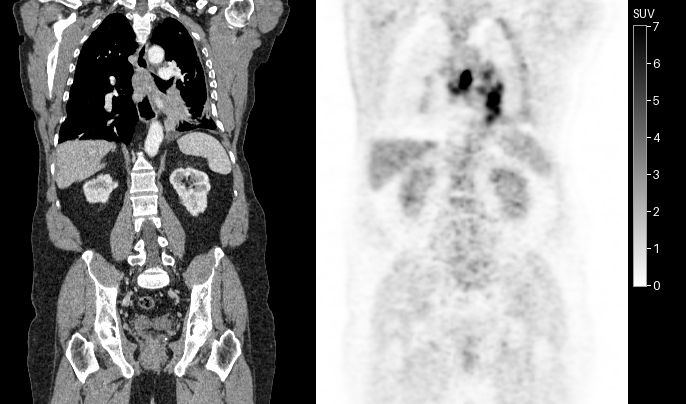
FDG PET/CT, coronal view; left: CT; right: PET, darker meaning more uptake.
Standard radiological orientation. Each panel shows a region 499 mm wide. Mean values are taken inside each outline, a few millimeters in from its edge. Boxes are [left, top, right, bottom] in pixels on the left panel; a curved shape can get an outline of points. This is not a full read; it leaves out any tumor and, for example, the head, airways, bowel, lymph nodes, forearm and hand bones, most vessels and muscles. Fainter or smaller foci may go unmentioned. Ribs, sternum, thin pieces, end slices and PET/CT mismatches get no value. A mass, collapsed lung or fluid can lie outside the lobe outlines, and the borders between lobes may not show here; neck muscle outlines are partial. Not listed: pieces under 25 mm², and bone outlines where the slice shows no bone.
The plane lies in the back part of the trunk.
Anatomy and uptake:
- Right adrenal gland: [112, 145, 115, 150]
- Left kidney: [169, 167, 209, 215]; SUVmean 2.2
- Right kidney: [82, 174, 117, 202]; SUVmean 2.3
- Liver: [56, 140, 114, 188]; SUVmean 2.3
- Left lower lobe: [188, 98, 202, 115] and [204, 120, 215, 128] and [178, 124, 191, 130]
- Right lower lobe: [58, 63, 137, 143]; SUVmean 0.4
- Right middle lobe: [70, 81, 89, 90]
- Left upper lobe: [152, 18, 207, 105]; SUVmean 0.7
- Right upper lobe: [73, 12, 135, 82]; SUVmean 0.4
- Spleen: [177, 132, 231, 174]; SUVmean 1.8
- Aorta: [144, 121, 162, 156] and [148, 46, 163, 63]; SUVmean 1.8
- Pulmonary artery: [157, 66, 171, 78]
- Left gluteus medius: [218, 257, 246, 326]; SUVmean 0.9
- Right gluteus medius: [56, 259, 84, 341]; SUVmean 0.9
- Left gluteus minimus: [210, 282, 222, 329]; SUVmean 1.1
- Right gluteus minimus: [77, 282, 95, 332]; SUVmean 1.0
- Left psoas: [158, 194, 182, 253]; SUVmean 1.1
- Left iliopsoas: [186, 257, 211, 282]; SUVmean 0.8
- Right psoas: [112, 195, 131, 257]; SUVmean 1.0
- Right iliopsoas: [93, 255, 118, 283]; SUVmean 0.9
- Left ilium, acetabulum and ischium: outline 216,248 219,248 223,254 217,266 213,269 209,297 211,326 205,334 203,343 196,349 194,356 184,367 184,372 179,376 174,372 174,362 183,356 183,351 185,350 185,334 188,315 190,314 191,291 193,285 203,282 211,272 214,264 214,249; SUVmean 1.1
- Right ilium, acetabulum and ischium: outline 85,250 90,250 92,254 91,261 95,276 106,286 114,287 115,289 114,314 121,354 133,370 129,377 122,374 121,368 103,347 94,326 94,320 96,319 96,287 82,258; SUVmean 1.1
- Sacrum: [138, 272, 168, 287]; SUVmean 1.9
- Left clavicle: [196, 0, 206, 8]
- Right clavicle: [55, 0, 80, 8]; SUVmean 0.8
- Left femur: [206, 330, 240, 381] and [192, 323, 209, 339]; SUVmean 0.6
- Right femur: [66, 326, 111, 382]; SUVmean 0.7
- Left humerus: [225, 0, 252, 27]; SUVmean 1.0
- Left scapula: [208, 6, 215, 13]
- Right scapula: outline 73,11 75,18 62,30 57,45 50,91 47,62 49,52 55,43 54,22 58,15 66,18 and [39, 0, 54, 2]; SUVmean 1.4
- Vertebrae (parts of 9 levels): [118, 0, 135, 7] and [148, 0, 163, 8] and [147, 12, 149, 15] and [133, 14, 149, 30] and [135, 31, 148, 41] and [132, 153, 152, 169] and [130, 172, 156, 191] and [130, 195, 156, 215] and [152, 217, 159, 226] and [135, 218, 143, 230] and [157, 237, 167, 245] and [134, 239, 142, 249] and [127, 250, 144, 264] and [162, 252, 173, 264] and [145, 267, 164, 271]; SUVmean 2.2
- Right ribs: [126, 12, 131, 18] and [93, 19, 99, 26] and [80, 36, 87, 41] and [74, 49, 79, 56] and [69, 63, 74, 71] and [66, 78, 71, 84] and [63, 91, 67, 100] and [60, 117, 64, 122] and [54, 134, 57, 144] and [51, 164, 53, 173] and [56, 201, 58, 204]
- Left ribs: [163, 2, 177, 15] and [151, 14, 154, 18] and [192, 32, 199, 39] and [202, 47, 207, 56] and [206, 59, 211, 67] and [209, 70, 213, 77] and [210, 80, 215, 86] and [211, 91, 215, 98] and [212, 104, 215, 114] and [216, 121, 222, 130] and [230, 152, 234, 161]
Focal uptake in the chest, near the midline, at [131, 68, 157, 96]: peak above SUV 7, the top of the scale. An area of increased uptake lies in the chest, left of the midline, next to the left upper lobe and the pulmonary artery, covering [158, 67, 187, 123]; peak above SUV 7, the top of the scale. There is a focus of increased uptake in the chest, near the midline (peak SUV 3.1 in this picture), at [136, 72, 138, 74].